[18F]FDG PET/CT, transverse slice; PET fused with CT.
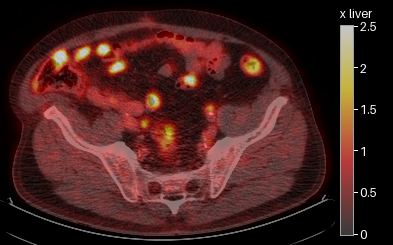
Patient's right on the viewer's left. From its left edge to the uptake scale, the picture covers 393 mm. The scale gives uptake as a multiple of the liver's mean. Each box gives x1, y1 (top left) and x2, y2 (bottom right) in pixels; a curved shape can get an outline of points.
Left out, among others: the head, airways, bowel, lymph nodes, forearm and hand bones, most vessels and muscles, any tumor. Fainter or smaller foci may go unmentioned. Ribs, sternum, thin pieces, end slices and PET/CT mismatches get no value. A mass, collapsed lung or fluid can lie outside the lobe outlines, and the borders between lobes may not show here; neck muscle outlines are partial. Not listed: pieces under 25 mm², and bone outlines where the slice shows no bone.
Pelvic level.
[{"structure": "left iliac artery", "location": "x1=206 y1=108 x2=213 y2=121"}, {"structure": "right iliac artery", "location": "x1=122 y1=114 x2=132 y2=122"}, {"structure": "left iliac vein", "location": "x1=206 y1=125 x2=216 y2=137"}, {"structure": "right iliac vein", "location": "x1=127 y1=122 x2=136 y2=132"}, {"structure": "left paraspinal muscles", "location": "x1=182 y1=202 x2=200 y2=216", "uptake": "about 0.3 x liver"}, {"structure": "right paraspinal muscles", "location": "x1=146 y1=202 x2=168 y2=217", "uptake": "about 0.3 x liver"}, {"structure": "left gluteus maximus", "location": "x1=210 y1=176 x2=290 y2=217", "uptake": "about 0.3 x liver"}, {"structure": "right gluteus maximus", "location": "x1=55 y1=185 x2=138 y2=219", "uptake": "about 0.3 x liver"}, {"structure": "left gluteus medius", "location": "x1=233 y1=116 x2=304 y2=181", "uptake": "about 0.4 x liver"}, {"structure": "right gluteus medius", "location": "x1=33 y1=129 x2=110 y2=186", "uptake": "about 0.4 x liver"}, {"structure": "left gluteus minimus", "location": "outline 285,105 292,109 293,114 280,136 250,150 253,143 273,128 279,110", "uptake": "about 0.4 x liver"}, {"structure": "right gluteus minimus", "location": "outline 48,122 55,125 68,143 88,153 95,160 61,149 45,127"}, {"structure": "left iliopsoas muscle", "location": "x1=215 y1=89 x2=277 y2=137", "uptake": "about 0.3 x liver"}, {"structure": "right iliopsoas muscle", "location": "x1=66 y1=109 x2=122 y2=144", "uptake": "about 0.4 x liver"}, {"structure": "left iliac bone", "location": "outline 279,97 284,97 286,101 280,108 273,127 242,151 224,187 215,197 210,196 212,167 218,142 256,129", "uptake": "about 0.5 x liver"}, {"structure": "right iliac bone", "location": "outline 52,106 66,118 72,130 84,141 104,146 120,143 120,151 135,179 136,197 133,202 125,199 98,156 72,145 59,126 45,117 45,111", "uptake": "about 0.6 x liver"}, {"structure": "sacrum", "location": "outline 122,145 135,155 141,169 161,175 199,169 204,165 209,150 216,145 210,187 202,199 184,201 175,213 161,201 144,201 136,191 135,174 121,151", "uptake": "about 0.5 x liver"}]
There is increased uptake outside the named organs at x1=54 y1=51 x2=65 y2=63, x1=112 y1=62 x2=122 y2=71, x1=99 y1=45 x2=108 y2=53, x1=79 y1=48 x2=88 y2=57, x1=186 y1=75 x2=194 y2=83 and x1=150 y1=96 x2=157 y2=104 (highest among them: peak above the display maximum of 2.5 x liver).